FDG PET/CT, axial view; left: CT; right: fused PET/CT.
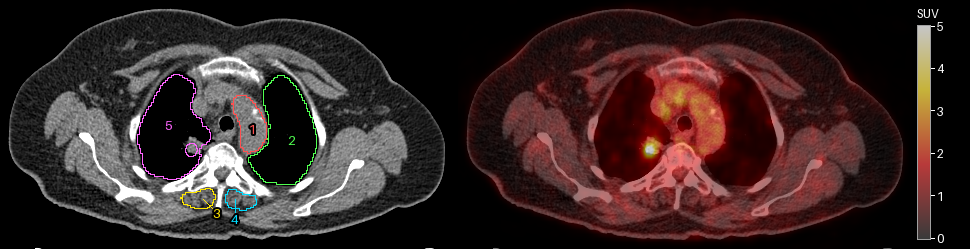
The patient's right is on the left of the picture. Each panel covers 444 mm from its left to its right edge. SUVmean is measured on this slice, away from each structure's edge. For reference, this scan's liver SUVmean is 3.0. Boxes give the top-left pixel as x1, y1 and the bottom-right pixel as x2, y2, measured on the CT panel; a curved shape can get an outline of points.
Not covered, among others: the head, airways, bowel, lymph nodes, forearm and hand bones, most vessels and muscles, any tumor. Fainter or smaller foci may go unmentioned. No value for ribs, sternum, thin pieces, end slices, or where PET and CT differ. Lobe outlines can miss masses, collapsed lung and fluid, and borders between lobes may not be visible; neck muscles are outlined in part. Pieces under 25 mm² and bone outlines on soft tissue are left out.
Chest.
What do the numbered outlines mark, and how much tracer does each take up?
1: aorta, SUVmean 2.2, below the liver
2: left upper lobe, SUVmean 0.6, well below the liver
3: right deep back muscles, SUVmean 0.8
4: left deep back muscles, SUVmean 0.8
5: right upper lobe, SUVmean 0.8, well below the liver
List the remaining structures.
Left scapula: outline 355,159 361,160 363,164 350,172 341,189 315,201 308,214 294,213 297,208 336,190 343,183 348,168
Right scapula: outline 82,132 92,138 96,159 111,177 129,188 150,192 152,198 146,200 132,195 117,199 116,195 120,190 118,184 98,167 90,146 80,137
Sternum: x1=201 y1=56 x2=254 y2=77
Vertebrae (parts of two levels): x1=210 y1=143 x2=239 y2=165 and x1=188 y1=163 x2=218 y2=191 and x1=227 y1=172 x2=252 y2=193 and x1=216 y1=186 x2=224 y2=208; SUVmean 1.5
Right ribs: x1=130 y1=115 x2=139 y2=141 and outline 204,159 205,169 185,187 181,190 163,190 170,183 190,174 and x1=133 y1=166 x2=147 y2=179
Left ribs: x1=313 y1=109 x2=324 y2=145 and x1=236 y1=163 x2=268 y2=194 and x1=290 y1=179 x2=312 y2=191
There is a focus of increased uptake in the chest, right of the midline (peak above SUV 5, the top of the scale), at x1=187 y1=145 x2=195 y2=154.